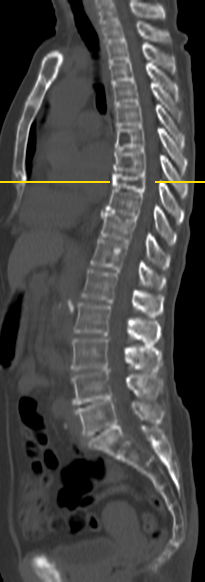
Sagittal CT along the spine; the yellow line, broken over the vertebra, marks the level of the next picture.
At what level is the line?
The line crosses the T9 vertebral body.
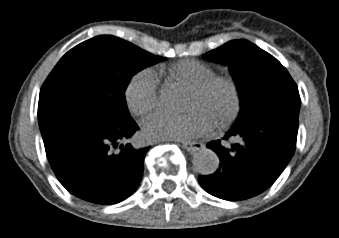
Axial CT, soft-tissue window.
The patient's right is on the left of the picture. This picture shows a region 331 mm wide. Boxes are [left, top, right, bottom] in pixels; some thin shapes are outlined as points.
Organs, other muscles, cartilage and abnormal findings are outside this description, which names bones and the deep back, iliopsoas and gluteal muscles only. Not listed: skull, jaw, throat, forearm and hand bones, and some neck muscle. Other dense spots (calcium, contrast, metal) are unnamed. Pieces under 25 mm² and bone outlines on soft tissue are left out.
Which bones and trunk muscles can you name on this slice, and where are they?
On this slice:
- Part of T8: [165, 203, 172, 217]
- T9 vertebra: [141, 146, 198, 206]
- Left 5th rib: [258, 41, 287, 66]
- Left 6th rib: [299, 83, 307, 105]
- Left 7th rib: [296, 126, 304, 151]
- Left 8th rib: [264, 169, 289, 199]
- Left 9th rib: outline 191,175 197,186 204,192 221,200 229,201 235,206 219,206 202,201 195,189 188,184 187,181
- Right 5th rib: [60, 27, 94, 56]
- Right 6th rib: [30, 87, 38, 122]
- Right 7th rib: [36, 137, 46, 166]
- Right 8th rib: [50, 177, 70, 203]
- Right 9th rib: outline 145,178 149,181 149,186 142,192 135,204 112,213 105,211 107,207 133,196 143,186
- Sternum: [163, 48, 177, 56]
- Left deep back muscles: [173, 201, 216, 220]
- Right deep back muscles: [128, 201, 164, 222]